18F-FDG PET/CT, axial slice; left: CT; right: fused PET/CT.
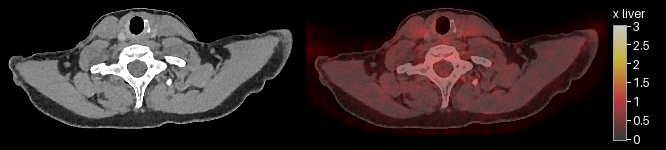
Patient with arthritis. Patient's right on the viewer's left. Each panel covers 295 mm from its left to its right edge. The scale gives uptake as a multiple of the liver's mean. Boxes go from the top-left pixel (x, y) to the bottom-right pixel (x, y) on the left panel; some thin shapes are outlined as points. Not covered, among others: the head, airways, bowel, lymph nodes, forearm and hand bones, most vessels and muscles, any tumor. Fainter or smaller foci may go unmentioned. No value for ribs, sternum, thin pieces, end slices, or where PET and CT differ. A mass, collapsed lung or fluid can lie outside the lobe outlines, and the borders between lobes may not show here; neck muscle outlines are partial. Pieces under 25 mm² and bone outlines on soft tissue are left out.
Lower neck and top of the chest.
Left thyroid lobe at (151, 30) to (155, 37). Right thyroid lobe: (119, 30) to (125, 41). The left deep back muscles are at (145, 83) to (170, 107), mean uptake 0.4 times the liver's. The right deep back muscles are at (104, 80) to (132, 107), mean uptake 0.4 times the liver's. Vertebrae (parts of three levels), (122, 45) to (149, 53) and outline (148, 52) (166, 67) (150, 79) (144, 88) (141, 105) (136, 107) (135, 89) (121, 76) (114, 73) (102, 75) (101, 71) (105, 66) (117, 63) (124, 54) (134, 59) (127, 63) (126, 70) (138, 79) (148, 68) (138, 59) and (165, 79) to (170, 85), mean uptake 0.5 times the liver's. The right rib is at (90, 62) to (107, 73). Left rib: (163, 57) to (186, 65).